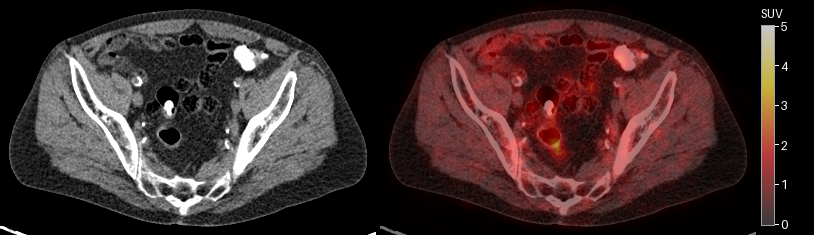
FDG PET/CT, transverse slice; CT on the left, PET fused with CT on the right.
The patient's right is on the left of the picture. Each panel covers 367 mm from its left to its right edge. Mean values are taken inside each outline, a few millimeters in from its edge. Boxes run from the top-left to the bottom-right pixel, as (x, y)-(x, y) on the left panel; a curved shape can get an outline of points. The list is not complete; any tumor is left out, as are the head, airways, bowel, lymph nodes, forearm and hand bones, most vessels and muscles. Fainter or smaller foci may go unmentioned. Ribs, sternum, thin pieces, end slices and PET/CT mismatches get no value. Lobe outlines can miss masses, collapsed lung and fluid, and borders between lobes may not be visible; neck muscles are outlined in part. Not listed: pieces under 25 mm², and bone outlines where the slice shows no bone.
Pelvic level.
On this slice:
- Left iliac artery: (234, 78)-(242, 86)
- Right iliac artery: (132, 76)-(140, 86)
- Left iliac vein: (231, 98)-(240, 112)
- Right iliac vein: (132, 92)-(142, 105)
- Left gluteus maximus: outline (300, 155) (319, 156) (319, 163) (310, 171) (264, 189) (233, 208) (224, 203) (227, 196) (261, 170); SUVmean 0.7
- Right gluteus maximus: outline (50, 150) (74, 153) (130, 181) (142, 200) (140, 203) (127, 202) (109, 189) (61, 171) (50, 162); SUVmean 0.7
- Left gluteus medius: outline (317, 79) (328, 93) (333, 132) (330, 142) (261, 160) (289, 127) (308, 117) (311, 92); SUVmean 0.7
- Right gluteus medius: outline (47, 73) (54, 76) (57, 95) (68, 117) (113, 150) (113, 159) (100, 159) (82, 149) (50, 145) (40, 137) (38, 110) (41, 83); SUVmean 0.7
- Left gluteus minimus: outline (306, 73) (313, 75) (316, 82) (305, 111) (285, 131) (272, 135) (275, 127) (291, 111) (297, 97) (298, 81); SUVmean 0.9
- Right gluteus minimus: outline (60, 63) (66, 67) (74, 97) (99, 126) (100, 132) (81, 125) (64, 102) (57, 83); SUVmean 0.8
- Left iliopsoas: (238, 56)-(294, 114); SUVmean 1.0
- Right iliopsoas: (78, 56)-(130, 111); SUVmean 1.0
- Left ilium: outline (289, 72) (296, 73) (296, 82) (287, 114) (235, 177) (235, 156) (247, 124) (272, 102); SUVmean 1.1
- Right ilium: outline (69, 58) (82, 67) (100, 102) (125, 119) (136, 143) (136, 174) (126, 171) (100, 124) (81, 105) (72, 83); SUVmean 1.1
- Sacrum: outline (140, 153) (140, 159) (154, 175) (166, 180) (179, 176) (202, 183) (197, 184) (196, 194) (203, 198) (227, 172) (230, 188) (216, 200) (206, 197) (181, 214) (180, 207) (164, 197) (172, 192) (168, 183) (156, 184) (162, 195) (157, 197) (147, 195) (138, 186); SUVmean 0.9